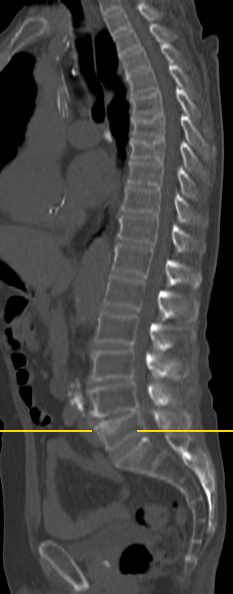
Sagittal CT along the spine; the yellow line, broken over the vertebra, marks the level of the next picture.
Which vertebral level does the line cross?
Level: L5.
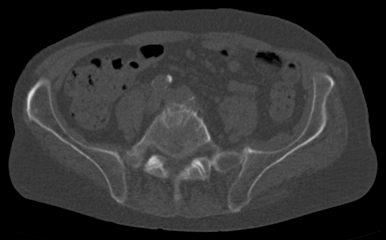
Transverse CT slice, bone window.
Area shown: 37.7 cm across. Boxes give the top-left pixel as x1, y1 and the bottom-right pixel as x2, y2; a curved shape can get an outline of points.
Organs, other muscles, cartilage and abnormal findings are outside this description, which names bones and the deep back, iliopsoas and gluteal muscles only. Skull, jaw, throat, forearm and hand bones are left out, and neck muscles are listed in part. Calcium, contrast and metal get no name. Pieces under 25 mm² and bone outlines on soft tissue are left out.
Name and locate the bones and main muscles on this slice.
L5 vertebra at x1=133 y1=104 x2=209 y2=155 and x1=179 y1=165 x2=203 y2=178 and x1=145 y1=165 x2=166 y2=177 and x1=175 y1=187 x2=178 y2=198. Left ilium at outline 315,72 325,72 334,81 325,102 325,127 317,137 265,169 252,185 248,203 240,211 230,211 227,196 242,169 245,149 274,152 291,144 304,131 312,107 312,76. Right ilium at outline 42,76 51,81 52,107 64,129 88,147 117,152 126,182 123,204 112,197 104,175 91,160 28,118 25,111 27,95. Sacrum: x1=196 y1=150 x2=244 y2=172 and x1=124 y1=150 x2=143 y2=168. Left deep back muscles at x1=185 y1=184 x2=221 y2=215. Right deep back muscles at x1=132 y1=176 x2=171 y2=214. The left gluteus maximus is at x1=256 y1=189 x2=289 y2=204. Left gluteus medius: outline 336,108 345,121 345,140 340,154 323,168 299,175 277,188 259,189 262,179 278,165 317,144 326,135. Right gluteus medius: outline 32,125 37,125 94,165 103,178 103,184 67,168 48,154 33,135. The left iliopsoas is at x1=221 y1=96 x2=255 y2=135 and outline 309,99 308,120 295,140 271,149 259,148 253,143 289,130 301,118. The right psoas is at x1=116 y1=90 x2=144 y2=132.